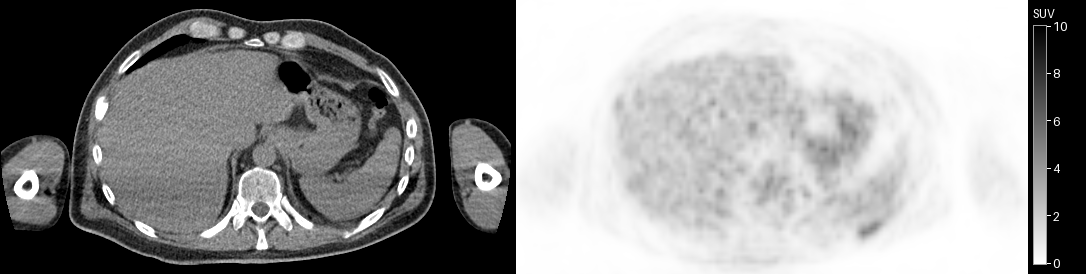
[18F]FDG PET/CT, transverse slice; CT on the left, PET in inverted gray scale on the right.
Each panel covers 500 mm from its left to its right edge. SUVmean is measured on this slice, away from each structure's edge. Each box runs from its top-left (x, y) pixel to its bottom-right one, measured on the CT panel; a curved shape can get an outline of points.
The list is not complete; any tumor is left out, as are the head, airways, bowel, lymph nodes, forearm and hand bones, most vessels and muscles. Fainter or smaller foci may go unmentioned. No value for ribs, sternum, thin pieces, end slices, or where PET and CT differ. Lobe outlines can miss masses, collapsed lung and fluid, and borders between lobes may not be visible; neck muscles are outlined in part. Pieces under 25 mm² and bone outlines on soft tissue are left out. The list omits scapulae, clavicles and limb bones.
Lower chest and upper abdomen.
Structures:
Liver: (100, 50) to (293, 230); SUVmean 2.1
Right middle lobe: outline (174, 36) (185, 36) (185, 41) (161, 50) (156, 55) (147, 58) (143, 63) (135, 64) (149, 51)
Spleen: (300, 127) to (400, 218); SUVmean 2.1
Stomach: (272, 59) to (360, 172); SUVmean 2.7; within 1 cm of its outline or inside it: peak SUV 5.2 in this picture
Aorta: (252, 144) to (276, 166); SUVmean 1.4
Inferior vena cava: (231, 138) to (237, 146)
Left deep back muscles: (268, 225) to (322, 249); SUVmean 0.9
Right deep back muscles: (211, 225) to (256, 247); SUVmean 0.9
Vertebrae (parts of two levels): (234, 168) to (291, 229) and (257, 230) to (267, 249); SUVmean 2.7
Right ribs: (120, 50) to (139, 72) and (97, 96) to (106, 118) and (94, 145) to (100, 163) and (103, 184) to (113, 203) and outline (235, 201) (239, 207) (238, 210) (220, 230) (208, 237) (200, 235) (223, 220) and (135, 221) to (154, 235)
Left ribs: (377, 68) to (397, 93) and (408, 119) to (416, 137) and (406, 145) to (413, 163) and (398, 174) to (408, 192) and (282, 198) to (313, 228) and (354, 208) to (384, 232)
Focal uptake in the lower chest or upper abdomen, left of the midline, next to a left rib, at (345, 223) to (361, 234): peak SUV 4.9 in this picture.